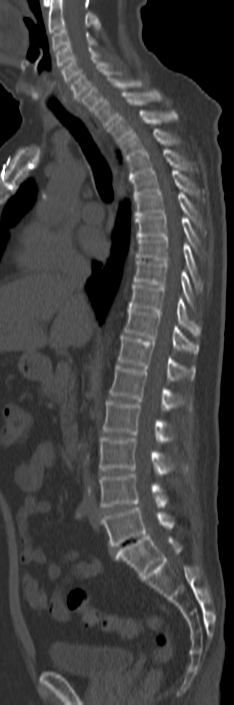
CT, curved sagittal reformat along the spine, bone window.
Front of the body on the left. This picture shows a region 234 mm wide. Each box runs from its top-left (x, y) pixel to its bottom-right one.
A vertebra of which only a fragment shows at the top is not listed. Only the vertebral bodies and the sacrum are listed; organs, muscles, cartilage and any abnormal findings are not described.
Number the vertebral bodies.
Vertebral bodies, top to bottom:
C2: (48, 0) to (63, 32) (only partly shown)
C3: (53, 31) to (68, 46)
C4: (57, 48) to (71, 62)
C5: (62, 64) to (78, 78)
C6: (71, 76) to (89, 94)
C7: (83, 91) to (99, 108)
T1: (97, 104) to (114, 123)
T2: (110, 120) to (130, 139)
T3: (121, 138) to (141, 155)
T4: (129, 156) to (150, 173)
T5: (134, 174) to (158, 194)
T6: (136, 195) to (163, 215)
T7: (139, 216) to (167, 236)
T8: (139, 240) to (167, 260)
T9: (136, 261) to (166, 284)
T10: (131, 287) to (163, 310)
T11: (126, 312) to (160, 338)
T12: (120, 339) to (152, 365)
L1: (111, 369) to (146, 398)
L2: (104, 402) to (138, 431)
L3: (100, 438) to (135, 467)
L4: (100, 474) to (137, 506)
L5: (103, 509) to (143, 545)
Sacrum and coccyx: (114, 534) to (215, 695)